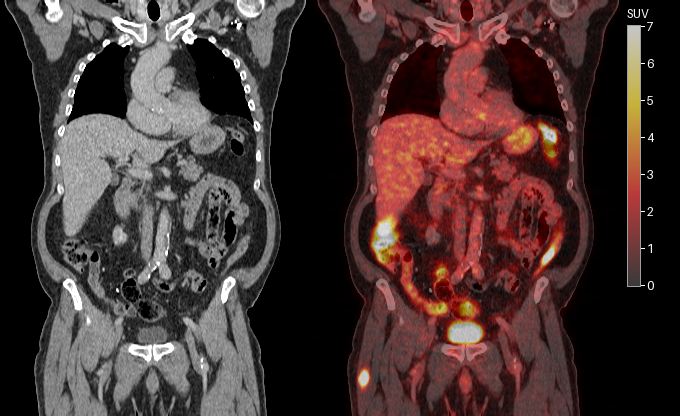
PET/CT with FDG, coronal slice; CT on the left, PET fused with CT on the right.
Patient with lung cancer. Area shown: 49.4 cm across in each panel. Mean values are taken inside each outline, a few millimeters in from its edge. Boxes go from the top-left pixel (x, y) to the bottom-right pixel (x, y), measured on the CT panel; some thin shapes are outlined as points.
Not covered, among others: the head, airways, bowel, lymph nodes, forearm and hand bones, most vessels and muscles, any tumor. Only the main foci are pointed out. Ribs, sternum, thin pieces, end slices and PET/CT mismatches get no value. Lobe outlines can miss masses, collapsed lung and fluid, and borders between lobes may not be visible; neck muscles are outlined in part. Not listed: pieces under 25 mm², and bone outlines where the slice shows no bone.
The plane lies in the middle of the trunk.
The urinary bladder is at (137, 326) to (166, 344), peak over SUV 7, where the scale ends. The gallbladder is at (110, 172) to (117, 185). Right kidney: (113, 227) to (126, 244). Liver (60, 114) to (177, 235): SUVmean about 2.6 away from the focus. Left lower lobe: (244, 114) to (252, 123). The right lower lobe is at (68, 118) to (71, 121). Right middle lobe, (70, 94) to (126, 117), SUVmean about 0.5, well below the liver. The left upper lobe is at (187, 39) to (249, 115), SUVmean about 0.5, well below the liver. Right upper lobe (75, 43) to (128, 95): SUVmean about 0.5, well below the liver. Pancreas (180, 157) to (202, 181) and (131, 187) to (142, 201): SUVmean about 1.9, below the liver. The stomach is at (189, 126) to (224, 153), SUVmean about 3.5; within 1 cm of its outline or inside it: peak over SUV 7, where the scale ends. The left thyroid lobe is at (157, 0) to (169, 25), SUVmean about 1.4, below the liver. The right thyroid lobe is at (137, 0) to (150, 23), SUVmean about 1.3, below the liver. Myocardium, outline (178, 90) (194, 92) (208, 109) (210, 119) (207, 125) (196, 134) (190, 134) (189, 136) (175, 134) (167, 128) (162, 119) (162, 116) (164, 116) (180, 129) (191, 129) (201, 121) (202, 112) (189, 96) (181, 96) (175, 100) (170, 100) (169, 96), SUVmean about 1.5, below the liver. Right atrium, (126, 97) to (164, 134), SUVmean about 1.9, below the liver. Left ventricle (162, 97) to (201, 128): SUVmean about 2.1, below the liver. The aorta is at (131, 45) to (169, 110) and (153, 208) to (169, 259), SUVmean about 1.8, below the liver. The left common iliac artery is at (158, 259) to (170, 278), SUVmean about 2.4, similar to the liver. Left external iliac or femoral artery at (182, 317) to (196, 331). Left femoral artery: (200, 356) to (207, 366). The right iliac artery is at (137, 259) to (157, 284), SUVmean about 1.9, below the liver. Right external iliac artery at (115, 317) to (122, 323). Left external iliac or femoral vein at (184, 328) to (198, 363). Right external iliac or femoral vein: (113, 324) to (122, 344). Inferior vena cava, (140, 206) to (152, 259), SUVmean about 1.5, below the liver. The portal and splenic vein is at (126, 169) to (151, 179) and (115, 154) to (128, 164) and (176, 159) to (186, 166), SUVmean about 1.9, below the liver. The pulmonary artery is at (155, 67) to (173, 91), SUVmean about 1.8, below the liver. Left gluteus minimus at (228, 292) to (232, 297). The right gluteus minimus is at (65, 294) to (71, 316). Left iliopsoas (197, 287) to (224, 359): SUVmean about 0.7. The right iliopsoas is at (81, 296) to (113, 370), SUVmean about 0.8. Left pubic bone (152, 343) to (173, 361): SUVmean about 1.3. Left ilium (222, 275) to (234, 303): SUVmean about 1.1. Right ilium, (63, 277) to (81, 308) and (86, 319) to (88, 323), SUVmean about 1.1. The right pubic bone is at (129, 345) to (150, 361), SUVmean about 1.9. Left clavicle, (165, 13) to (193, 40), SUVmean about 1.5. The right clavicle is at (112, 17) to (146, 42), SUVmean about 1.6. Left humerus, (237, 0) to (263, 16), SUVmean about 0.6. The right humerus is at (45, 0) to (61, 21), SUVmean about 0.8. Right ribs: (118, 36) to (132, 46) and (103, 39) to (109, 46) and (87, 52) to (94, 61) and (79, 64) to (84, 70) and (73, 75) to (79, 81) and (68, 90) to (73, 96) and (66, 105) to (70, 115) and (58, 126) to (63, 136) and (56, 156) to (58, 164) and (57, 184) to (62, 192). Left ribs at (182, 30) to (197, 44) and (209, 37) to (214, 42) and (222, 49) to (228, 55) and (234, 60) to (238, 68) and (239, 71) to (244, 80) and (244, 86) to (249, 93) and (248, 101) to (254, 110) and (253, 122) to (259, 130) and (256, 150) to (259, 160) and (253, 180) to (259, 188).
A focus of increased uptake lies in the lower chest or upper abdomen, left of the midline, at (226, 124) to (243, 156); peak over SUV 7, where the scale ends. Increased uptake at the edge of the liver covers (58, 215) to (84, 261) (peak over SUV 7, where the scale ends).
There is also increased uptake at (228, 245) to (241, 265), (45, 369) to (55, 387), (147, 302) to (158, 316) and (123, 268) to (132, 274) (brightest of these: peak over SUV 7, where the scale ends), outside the named organs. Uptake is also increased at (117, 304) to (133, 314) (peak SUV 6.0 in this picture).